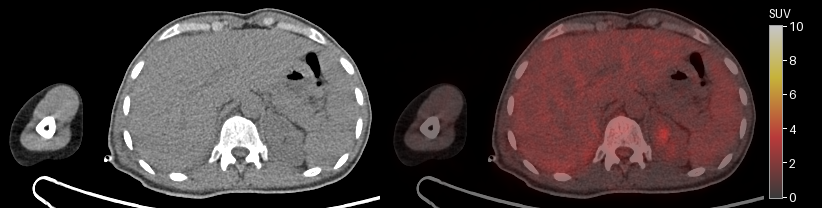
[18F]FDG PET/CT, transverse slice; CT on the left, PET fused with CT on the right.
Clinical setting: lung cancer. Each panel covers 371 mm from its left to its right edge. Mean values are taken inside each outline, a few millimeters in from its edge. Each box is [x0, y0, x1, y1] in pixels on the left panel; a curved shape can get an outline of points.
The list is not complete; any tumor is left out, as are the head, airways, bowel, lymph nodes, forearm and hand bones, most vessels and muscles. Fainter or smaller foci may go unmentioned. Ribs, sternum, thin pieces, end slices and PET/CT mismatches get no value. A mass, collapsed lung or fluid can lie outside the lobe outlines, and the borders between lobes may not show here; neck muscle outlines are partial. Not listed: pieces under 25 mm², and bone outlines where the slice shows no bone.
Abdomen.
Structures:
Left kidney: [270, 116, 298, 149]; mean SUV 2.3
Liver: [130, 29, 312, 168]; mean SUV 1.6
Pancreas: [275, 93, 312, 125]; mean SUV 1.1
Spleen: [301, 75, 354, 166]; mean SUV 1.6
Stomach with its contents: [278, 61, 314, 103]; mean SUV 0.9
Aorta: [241, 95, 264, 117]; mean SUV 1.2
IVC: [216, 93, 230, 105]
Left paraspinal muscles: [245, 166, 297, 186]; mean SUV 0.6
Right paraspinal muscles: [193, 166, 238, 186]; mean SUV 0.7
Right humerus: [36, 117, 55, 138]; mean SUV 0.3
Vertebra: [219, 117, 261, 170]; mean SUV 1.8
Right ribs: [161, 24, 178, 38] and [131, 61, 143, 77] and [124, 96, 129, 112] and [124, 130, 130, 148] and [209, 147, 220, 161] and [139, 159, 152, 172] and [170, 173, 185, 180]
Left ribs: [310, 29, 323, 41] and [341, 58, 352, 72] and [356, 89, 361, 103] and [356, 118, 361, 137] and [260, 146, 267, 159] and [335, 153, 347, 168] and [305, 169, 320, 175]